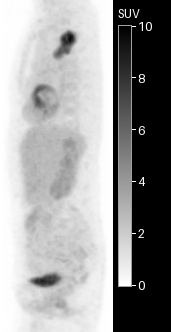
FDG PET of the trunk, maximum intensity projection, lateral view, front of the body on the left, shoulders to thighs, in inverted gray scale.
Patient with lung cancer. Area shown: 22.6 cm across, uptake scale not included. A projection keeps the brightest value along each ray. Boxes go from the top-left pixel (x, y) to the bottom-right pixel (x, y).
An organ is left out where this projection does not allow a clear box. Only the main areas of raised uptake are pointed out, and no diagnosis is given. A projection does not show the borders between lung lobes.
Visible uptake, head to foot:
- Heart: (22, 71) to (64, 129); peak SUV 6.9 in this picture
- Liver: (16, 122) to (87, 210); projected value about SUV 2.6
- Urinary bladder: (26, 271) to (61, 288); peak SUV 8.8 in this picture
- Kidney region: (44, 133) to (82, 204); peak SUV 4.4 in this picture
Increased uptake at the level of the chest covers (52, 29) to (77, 60) (peak SUV 9.8 in this picture).